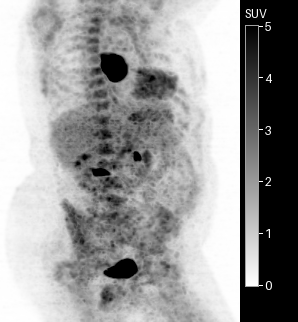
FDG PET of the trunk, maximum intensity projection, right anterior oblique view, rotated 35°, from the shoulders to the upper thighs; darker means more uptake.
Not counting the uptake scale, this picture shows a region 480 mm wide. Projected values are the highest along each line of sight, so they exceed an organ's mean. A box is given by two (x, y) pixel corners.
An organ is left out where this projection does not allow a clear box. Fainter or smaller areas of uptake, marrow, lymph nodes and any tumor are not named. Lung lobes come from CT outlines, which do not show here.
From top to bottom:
- Heart: (102, 57)-(177, 108); peak above SUV 5, the top of the scale
- Left kidney: (117, 123)-(156, 187); peak above SUV 5, the top of the scale
- Right kidney: (67, 141)-(114, 198); peak above SUV 5, the top of the scale
- Urinary bladder: (100, 257)-(143, 282); peak above SUV 5, the top of the scale
An area of increased uptake lies in the left lung field, in or next to the left lower lobe, covering (97, 52)-(129, 81); peak above SUV 5, the top of the scale.
Further areas of uptake project over the abdomen or pelvis at (110, 212)-(117, 219); peak SUV 4.4 in this picture.